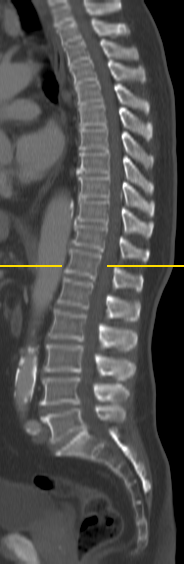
Sagittal CT along the spine; the yellow line, broken over the vertebra, marks the level of the next picture.
The line crosses the T12 vertebral body.
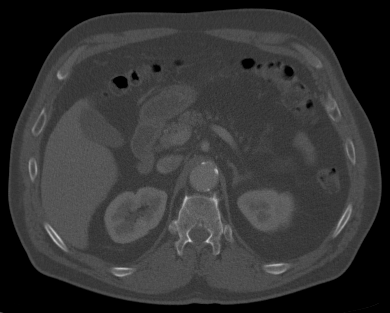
CT, axial slice, bone window.
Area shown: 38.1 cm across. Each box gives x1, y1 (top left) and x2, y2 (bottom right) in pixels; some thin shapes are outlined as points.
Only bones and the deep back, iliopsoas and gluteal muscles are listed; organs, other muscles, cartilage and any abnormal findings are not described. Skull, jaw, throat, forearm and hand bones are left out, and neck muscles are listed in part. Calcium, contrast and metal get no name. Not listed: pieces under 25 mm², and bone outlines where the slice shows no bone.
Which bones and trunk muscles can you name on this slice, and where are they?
On this slice:
T12 vertebra: x1=173 y1=195 x2=223 y2=254
Left 8th rib: x1=327 y1=103 x2=340 y2=120
Left 9th rib: x1=346 y1=141 x2=354 y2=164
Left 10th rib: x1=332 y1=205 x2=351 y2=237
Left 11th rib: x1=262 y1=263 x2=289 y2=273
Left 12th rib: x1=224 y1=226 x2=232 y2=240
Right 8th rib: x1=32 y1=109 x2=44 y2=136
Right 9th rib: x1=28 y1=158 x2=37 y2=180
Right 10th rib: x1=45 y1=225 x2=67 y2=251
Right 11th rib: x1=112 y1=268 x2=135 y2=276
Right 12th rib: x1=169 y1=225 x2=174 y2=233
Left deep back muscles: x1=204 y1=249 x2=264 y2=288
Right deep back muscles: x1=132 y1=249 x2=192 y2=288